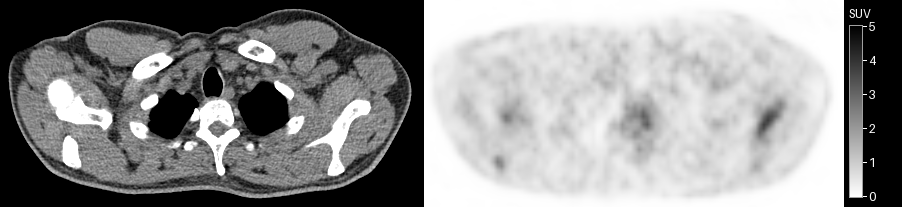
PET/CT with FDG, axial slice; CT on the left, PET in inverted gray scale on the right.
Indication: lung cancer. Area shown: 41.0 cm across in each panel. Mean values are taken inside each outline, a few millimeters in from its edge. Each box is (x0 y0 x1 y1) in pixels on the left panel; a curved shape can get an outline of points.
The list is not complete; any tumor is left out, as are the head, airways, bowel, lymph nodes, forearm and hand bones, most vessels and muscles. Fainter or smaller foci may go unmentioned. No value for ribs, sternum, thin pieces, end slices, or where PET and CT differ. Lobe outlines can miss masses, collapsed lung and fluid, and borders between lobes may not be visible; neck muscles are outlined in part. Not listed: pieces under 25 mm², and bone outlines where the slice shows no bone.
Lower neck and top of the chest.
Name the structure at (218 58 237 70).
Left lobe of the thyroid.
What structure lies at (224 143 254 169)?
Left paraspinal muscles, mean SUV 0.7.
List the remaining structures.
Upper lobe of the left lung: (239 84 286 134); mean SUV 0.6
Right humerus: (47 78 77 109); mean SUV 0.6
Right paraspinal muscles: (178 143 212 168); mean SUV 0.7
Right ribs: (141 96 157 108) and (191 110 198 120) and (132 123 146 137)
Left scapula: outline 355,99 366,100 370,108 350,123 339,151 343,170 332,175 328,173 332,159 330,146 315,143 331,131 333,121; mean SUV 2.3
Right scapula: (55 95 111 127) and (62 135 80 167); mean SUV 1.5
Vertebrae (parts of two levels): (196 101 238 174) and (186 141 195 148) and (246 144 252 149); mean SUV 2.1
Left ribs: (275 83 292 98) and (287 116 302 132)
Right lobe of the thyroid: (195 53 209 71)
Left clavicle: (238 40 275 62); mean SUV 1.0
Upper lobe of the right lung: (149 92 195 137); mean SUV 0.5
Right clavicle: (133 52 172 81); mean SUV 0.7